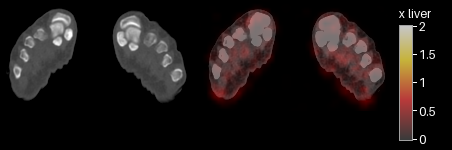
[18F]FDG PET/CT, axial slice (bone window); left: CT; right: fused PET/CT.
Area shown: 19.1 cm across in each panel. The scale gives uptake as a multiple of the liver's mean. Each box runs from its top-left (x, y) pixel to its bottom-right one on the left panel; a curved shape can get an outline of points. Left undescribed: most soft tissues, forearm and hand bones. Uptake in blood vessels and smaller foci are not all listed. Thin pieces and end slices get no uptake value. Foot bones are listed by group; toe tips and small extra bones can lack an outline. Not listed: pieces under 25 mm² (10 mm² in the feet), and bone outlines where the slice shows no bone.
The slice passes through the ankles or feet.
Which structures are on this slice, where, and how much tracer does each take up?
Outlined structures:
Left metatarsals: (117, 25) to (141, 50) and (144, 32) to (171, 67) and (170, 67) to (181, 81); about 0.1 x liver
Right metatarsals: outline (52, 18) (70, 21) (71, 37) (64, 38) (59, 45) (49, 35) (36, 40) (28, 50) (28, 60) (23, 62) (20, 54) (26, 38) (39, 28) (48, 32) and (13, 64) to (21, 78); about 0.1 x liver
Left toe bones: (120, 15) to (140, 25)
Right toe bones: (53, 12) to (70, 20)